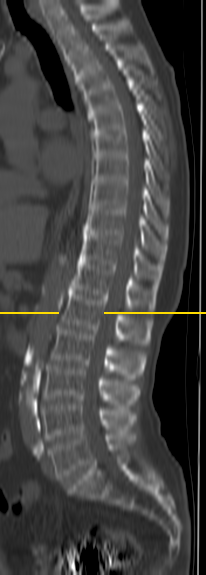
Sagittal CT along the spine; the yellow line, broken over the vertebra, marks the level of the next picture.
The line runs through the body of L1.
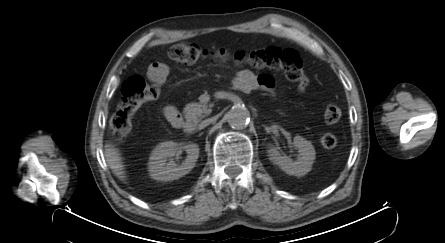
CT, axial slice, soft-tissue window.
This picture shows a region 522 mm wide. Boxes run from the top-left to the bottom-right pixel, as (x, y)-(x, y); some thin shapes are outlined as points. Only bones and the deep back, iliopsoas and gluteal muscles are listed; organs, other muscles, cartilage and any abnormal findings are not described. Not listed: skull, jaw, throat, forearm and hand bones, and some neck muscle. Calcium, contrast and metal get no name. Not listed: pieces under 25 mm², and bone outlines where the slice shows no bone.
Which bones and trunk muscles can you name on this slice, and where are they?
Part of T12 at (238, 180)-(245, 186). L1 vertebra: (207, 132)-(252, 192). Left 8th rib at (340, 73)-(350, 89). Left 9th rib: (350, 107)-(356, 122). The left 10th rib is at (348, 148)-(357, 166). The left 11th rib is at (319, 184)-(335, 197). The left 12th rib is at (277, 192)-(295, 198). Right 8th rib at (107, 90)-(111, 97). Right 9th rib: (99, 112)-(104, 127). Right 10th rib at (96, 149)-(105, 168). The right 11th rib is at (130, 196)-(147, 208). Right 12th rib at (172, 196)-(190, 203). Left humerus: (400, 112)-(434, 142). Right humerus at (22, 153)-(58, 202). The left deep back muscles are at (241, 187)-(294, 219). Right deep back muscles at (171, 191)-(227, 221).